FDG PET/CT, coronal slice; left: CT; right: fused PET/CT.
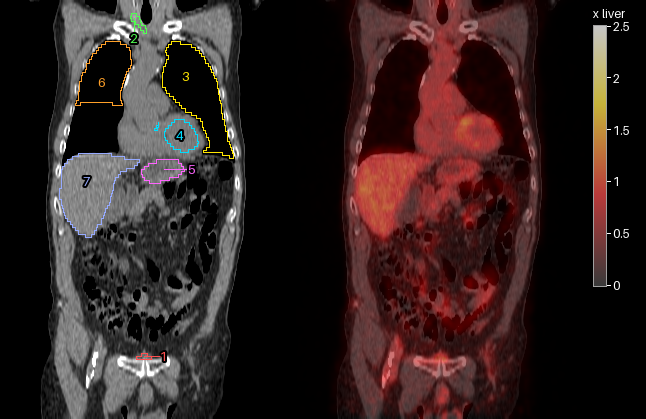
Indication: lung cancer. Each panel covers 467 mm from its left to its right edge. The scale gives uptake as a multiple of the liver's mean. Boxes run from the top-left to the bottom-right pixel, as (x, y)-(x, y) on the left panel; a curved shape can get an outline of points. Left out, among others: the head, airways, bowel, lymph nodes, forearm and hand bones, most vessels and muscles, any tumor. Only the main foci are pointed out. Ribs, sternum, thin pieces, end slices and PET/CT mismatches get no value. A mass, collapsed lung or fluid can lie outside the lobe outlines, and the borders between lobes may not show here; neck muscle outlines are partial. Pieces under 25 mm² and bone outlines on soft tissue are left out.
The plane lies in the front part of the trunk.
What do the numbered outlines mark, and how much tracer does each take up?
1: urinary bladder
2: right thyroid lobe
3: left upper lobe, mean uptake 0.2 times the liver's
4: left ventricle, mean uptake 0.8 times the liver's
5: stomach, mean uptake 0.7 times the liver's
6: right upper lobe, mean uptake 0.2 times the liver's
7: liver, here 1.0 times the whole liver's mean
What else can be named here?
Gallbladder: (102, 194)-(124, 224); mean uptake 0.3 times the liver's
Right lower lobe: (62, 144)-(109, 162)
Right middle lobe: (67, 103)-(122, 149); mean uptake 0.2 times the liver's
Pancreas: (128, 184)-(162, 218); mean uptake 0.7 times the liver's
Left thyroid lobe: (147, 9)-(161, 33)
Myocardium: outline (168, 113) (185, 113) (186, 116) (192, 116) (195, 119) (204, 138) (202, 149) (199, 152) (194, 152) (193, 155) (167, 155) (157, 146) (152, 134) (153, 131) (158, 130) (161, 116) (167, 116); mean uptake 0.8 times the liver's
Right atrium: (116, 113)-(142, 155); mean uptake 0.7 times the liver's
Right ventricle: (140, 134)-(166, 158); mean uptake 0.5 times the liver's
Aorta: (122, 53)-(164, 127); mean uptake 0.7 times the liver's
Right external iliac or femoral artery: outline (98, 338) (101, 338) (101, 346) (99, 347) (96, 356) (91, 377) (87, 377) (87, 369) (91, 362) (91, 356) (94, 352) (94, 347)
Left femoral vein: (188, 356)-(192, 365)
Right femoral vein: (95, 347)-(106, 374)
Pulmonary artery: (146, 84)-(168, 115); mean uptake 0.7 times the liver's
Right iliopsoas: (64, 319)-(90, 365); mean uptake 0.3 times the liver's
Left pubic bone: (146, 360)-(169, 377); mean uptake 0.5 times the liver's
Right pubic bone: (118, 356)-(143, 377); mean uptake 0.6 times the liver's
Left clavicle: (164, 22)-(180, 33)
Right clavicle: (114, 22)-(137, 40); mean uptake 0.4 times the liver's
Right ribs: (108, 31)-(119, 40) and (93, 47)-(96, 52) and (83, 63)-(85, 68) and (75, 84)-(77, 93) and (70, 106)-(73, 115) and (64, 125)-(69, 133) and (60, 141)-(65, 152) and (56, 166)-(60, 177) and (54, 197)-(60, 212)
Left ribs: (173, 34)-(182, 40) and (198, 47)-(202, 52) and (211, 66)-(216, 74) and (219, 91)-(223, 96) and (224, 113)-(227, 121) and (228, 131)-(232, 137) and (233, 147)-(238, 155) and (236, 175)-(238, 190) and (231, 209)-(235, 215)